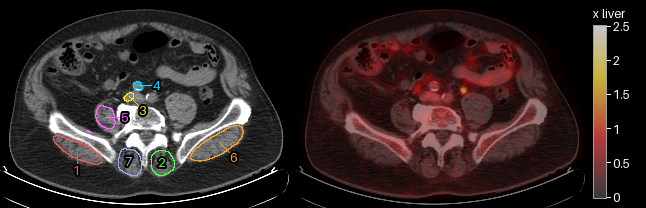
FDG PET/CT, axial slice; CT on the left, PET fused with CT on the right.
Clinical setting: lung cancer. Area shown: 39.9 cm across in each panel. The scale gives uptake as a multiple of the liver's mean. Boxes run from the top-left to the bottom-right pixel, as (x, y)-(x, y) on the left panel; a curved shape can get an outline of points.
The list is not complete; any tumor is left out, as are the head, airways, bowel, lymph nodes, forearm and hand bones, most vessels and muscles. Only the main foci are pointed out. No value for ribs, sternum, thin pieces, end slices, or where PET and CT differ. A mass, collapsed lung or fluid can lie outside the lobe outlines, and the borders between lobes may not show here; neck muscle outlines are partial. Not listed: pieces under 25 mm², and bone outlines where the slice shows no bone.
Level of the iliac crests.
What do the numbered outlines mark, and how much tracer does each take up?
1: right gluteus medius, mean uptake 0.2 times the liver's
2: left deep back muscles, mean uptake 0.3 times the liver's
3: right common iliac vein
4: right common iliac artery
5: right psoas, mean uptake 0.2 times the liver's
6: left gluteus medius, mean uptake 0.2 times the liver's
7: right deep back muscles, mean uptake 0.2 times the liver's
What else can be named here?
Left common iliac artery: (146, 93)-(157, 102)
Left common iliac vein: (134, 93)-(145, 102)
Left psoas: (165, 93)-(194, 124); mean uptake 0.2 times the liver's
Left iliacus: (191, 123)-(211, 130)
Left iliopsoas: (215, 108)-(225, 120)
Left ilium: outline (237, 99) (249, 106) (247, 120) (244, 123) (231, 124) (210, 134) (180, 162) (177, 151) (186, 135) (215, 125) (228, 111) (232, 102); mean uptake 0.4 times the liver's
Right ilium: outline (54, 114) (62, 117) (79, 131) (105, 140) (114, 151) (112, 160) (108, 161) (83, 141) (51, 130) (49, 120); mean uptake 0.5 times the liver's
Sacrum: (173, 133)-(180, 140)
Vertebra: (115, 106)-(164, 137) and outline (136, 136) (145, 146) (152, 143) (157, 137) (163, 142) (162, 145) (148, 151) (146, 165) (142, 164) (143, 154) (141, 150) (136, 146) (129, 146) (131, 140); mean uptake 0.6 times the liver's